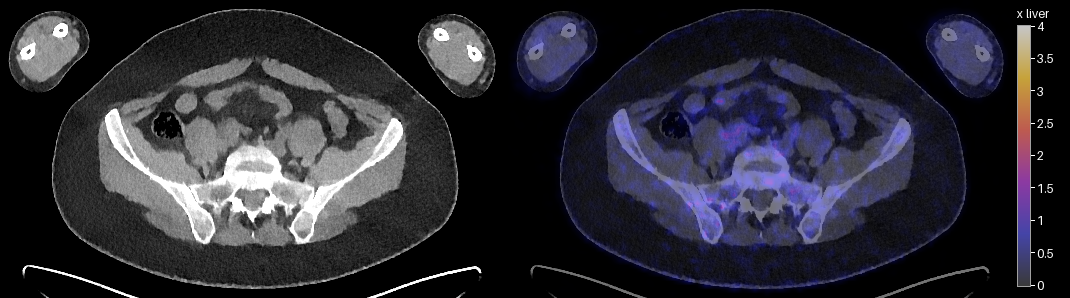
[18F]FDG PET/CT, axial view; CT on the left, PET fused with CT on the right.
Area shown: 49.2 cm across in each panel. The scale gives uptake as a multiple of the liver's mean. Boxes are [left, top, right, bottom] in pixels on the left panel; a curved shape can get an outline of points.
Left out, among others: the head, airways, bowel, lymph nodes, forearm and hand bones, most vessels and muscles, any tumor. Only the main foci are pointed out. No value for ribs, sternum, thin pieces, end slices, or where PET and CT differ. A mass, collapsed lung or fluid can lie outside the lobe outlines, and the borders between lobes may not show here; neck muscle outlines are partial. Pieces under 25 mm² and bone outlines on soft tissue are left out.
The slice passes through the pelvis.
| Structure | Location | Uptake |
|---|---|---|
| left iliac artery | [277, 127, 288, 139] | - |
| right iliac artery | [223, 122, 239, 136] | - |
| left iliac vein | [258, 139, 285, 156] | mean uptake 0.6 times the liver's |
| right iliac vein | [218, 136, 233, 152] | - |
| left deep back muscles | [257, 216, 287, 244] | mean uptake 0.3 times the liver's |
| right deep back muscles | [217, 216, 247, 244] | mean uptake 0.2 times the liver's |
| left gluteus maximus | [317, 216, 353, 236] | mean uptake 0.1 times the liver's |
| right gluteus maximus | [143, 211, 188, 238] | mean uptake 0.2 times the liver's |
| left gluteus medius | outline 398,147 404,151 402,169 391,189 341,216 321,220 321,213 346,185 384,162 | mean uptake 0.2 times the liver's |
| right gluteus medius | outline 103,144 132,170 170,196 184,210 187,220 184,223 174,220 104,183 98,158 | mean uptake 0.3 times the liver's |
| left iliacus | [312, 130, 382, 183] | mean uptake 0.2 times the liver's |
| left psoas | [286, 120, 324, 163] | mean uptake 0.3 times the liver's |
| right iliopsoas | [128, 120, 217, 181] | mean uptake 0.2 times the liver's |
| left ilium | outline 391,116 397,116 401,123 401,134 394,148 341,186 318,212 309,241 296,243 290,227 299,210 312,200 319,187 340,181 375,152 | mean uptake 0.6 times the liver's |
| right ilium | outline 112,107 119,109 123,129 137,157 163,178 186,184 198,206 209,213 214,234 208,243 196,240 189,218 175,198 115,148 104,118 | mean uptake 0.6 times the liver's |
| sacrum | [190, 167, 314, 215] and [232, 201, 272, 223] | mean uptake 0.7 times the liver's |
| vertebra | [229, 147, 277, 161] | - |